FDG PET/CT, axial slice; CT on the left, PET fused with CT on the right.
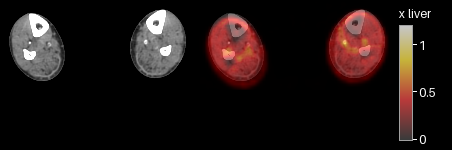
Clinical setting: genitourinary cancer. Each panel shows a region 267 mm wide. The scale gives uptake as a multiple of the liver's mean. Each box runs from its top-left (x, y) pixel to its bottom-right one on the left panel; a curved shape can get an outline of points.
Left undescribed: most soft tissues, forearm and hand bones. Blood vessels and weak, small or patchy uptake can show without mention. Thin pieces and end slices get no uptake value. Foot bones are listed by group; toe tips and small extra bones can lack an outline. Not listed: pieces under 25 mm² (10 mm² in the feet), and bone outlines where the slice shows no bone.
The slice passes through the lower legs.
The left fibula is at (160, 45) to (170, 55). The right fibula is at (23, 49) to (35, 59). Left tibia, (146, 10) to (165, 34), mean uptake 0.2 times the liver's. The right tibia is at (29, 13) to (48, 37), mean uptake 0.3 times the liver's.